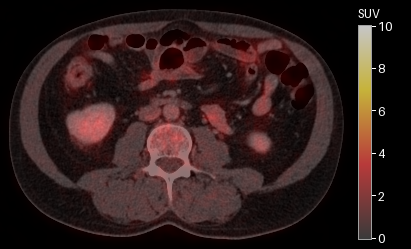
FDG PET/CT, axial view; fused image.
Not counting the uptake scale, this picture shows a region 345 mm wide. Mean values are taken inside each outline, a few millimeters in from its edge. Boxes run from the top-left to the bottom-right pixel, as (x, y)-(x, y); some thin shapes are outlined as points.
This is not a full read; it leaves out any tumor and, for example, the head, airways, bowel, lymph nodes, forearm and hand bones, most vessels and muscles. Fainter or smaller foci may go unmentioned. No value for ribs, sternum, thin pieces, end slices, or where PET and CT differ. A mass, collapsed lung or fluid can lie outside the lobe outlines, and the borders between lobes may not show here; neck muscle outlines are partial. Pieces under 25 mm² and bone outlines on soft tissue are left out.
The slice passes through the abdomen.
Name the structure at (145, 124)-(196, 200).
Vertebra, SUVmean 2.0.
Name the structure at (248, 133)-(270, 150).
Left kidney.
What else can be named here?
Left psoas: (194, 127)-(227, 167); SUVmean 0.9
Right psoas: (114, 124)-(145, 166); SUVmean 0.7
Left deep back muscles: (176, 178)-(238, 220); SUVmean 0.8
Aorta: (163, 104)-(179, 118)
Right deep back muscles: (96, 178)-(165, 220); SUVmean 0.7
Inferior vena cava: (139, 105)-(159, 120); SUVmean 1.4
Right kidney: (66, 104)-(115, 143); SUVmean 2.3